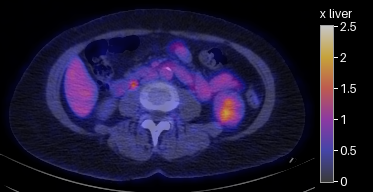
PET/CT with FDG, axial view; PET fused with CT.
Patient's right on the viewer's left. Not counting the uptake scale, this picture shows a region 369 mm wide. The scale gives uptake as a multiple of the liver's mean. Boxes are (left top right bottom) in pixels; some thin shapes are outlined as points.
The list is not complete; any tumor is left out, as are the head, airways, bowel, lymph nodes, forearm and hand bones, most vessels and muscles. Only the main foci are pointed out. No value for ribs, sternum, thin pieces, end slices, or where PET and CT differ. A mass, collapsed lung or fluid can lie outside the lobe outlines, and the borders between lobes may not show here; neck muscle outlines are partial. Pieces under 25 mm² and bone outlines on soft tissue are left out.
Abdominal level.
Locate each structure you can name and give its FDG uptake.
Left kidney, (213 92 244 125), mean uptake 1.3 times the liver's. The right kidney is at (97 98 116 119). Liver (64 57 97 116): here 1.0 times the whole liver's mean. Pancreas: (129 67 147 78). Aorta at (160 67 173 79). Inferior vena cava: (144 74 156 80). The left deep back muscles are at (160 127 206 158), mean uptake 0.3 times the liver's. Right deep back muscles, (110 127 149 158), mean uptake 0.3 times the liver's. Left psoas (181 91 199 118): mean uptake 0.2 times the liver's. The right psoas is at (119 87 137 115), mean uptake 0.4 times the liver's. Vertebra at (140 83 178 110) and outline 145,119 151,121 155,126 162,122 168,124 168,128 162,129 158,134 155,144 150,129 142,126.